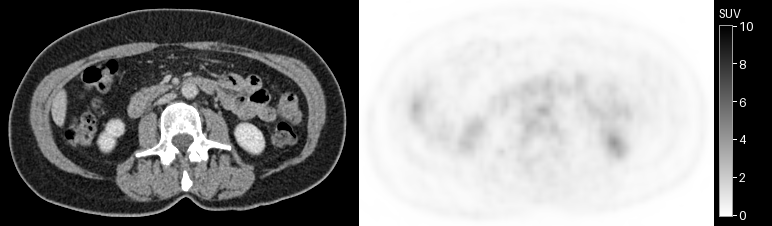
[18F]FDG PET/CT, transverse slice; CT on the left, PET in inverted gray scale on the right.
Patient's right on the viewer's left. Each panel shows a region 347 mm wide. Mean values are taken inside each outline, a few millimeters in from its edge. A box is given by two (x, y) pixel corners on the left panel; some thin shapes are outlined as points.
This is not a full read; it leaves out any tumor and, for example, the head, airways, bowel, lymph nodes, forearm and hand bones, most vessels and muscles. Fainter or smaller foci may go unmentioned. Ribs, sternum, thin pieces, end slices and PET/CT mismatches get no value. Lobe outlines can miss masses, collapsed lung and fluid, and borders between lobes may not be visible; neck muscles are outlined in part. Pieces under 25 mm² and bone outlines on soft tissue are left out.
Abdomen.
| Structure | Location | Uptake |
|---|---|---|
| left kidney | (235, 122)-(265, 154) | mean SUV 2.6 |
| right kidney | (98, 119)-(123, 152) | - |
| liver | (52, 90)-(66, 125) | mean SUV 2.2 |
| pancreas | (143, 86)-(162, 97) | - |
| aorta | (181, 82)-(197, 98) | - |
| IVC | (158, 93)-(174, 103) | - |
| left paraspinal muscles | (193, 152)-(249, 195) | mean SUV 0.7 |
| right paraspinal muscles | (120, 159)-(179, 197) | mean SUV 0.7 |
| left psoas muscle | (203, 109)-(228, 140) | mean SUV 0.7 |
| right psoas muscle | (138, 113)-(155, 145) | mean SUV 0.7 |
| vertebrae (parts of two levels) | outline (180, 102) (197, 112) (204, 138) (229, 146) (229, 149) (210, 146) (206, 150) (208, 157) (203, 158) (194, 148) (189, 149) (195, 138) (191, 132) (184, 131) (169, 138) (177, 152) (170, 152) (165, 163) (159, 154) (136, 155) (160, 143) (161, 115) (167, 107) and (190, 150)-(199, 160) and (169, 153)-(174, 160) and (181, 172)-(191, 189) | mean SUV 1.9 |